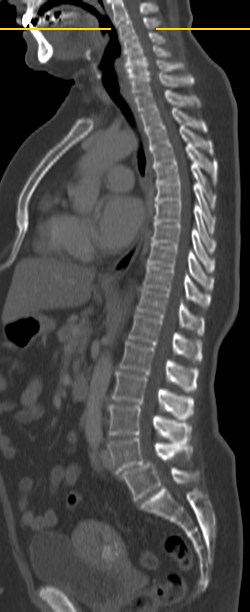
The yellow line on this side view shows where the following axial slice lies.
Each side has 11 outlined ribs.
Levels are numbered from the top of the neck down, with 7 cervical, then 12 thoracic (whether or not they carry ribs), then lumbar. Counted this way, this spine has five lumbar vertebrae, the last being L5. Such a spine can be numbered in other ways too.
The slice is at C3.
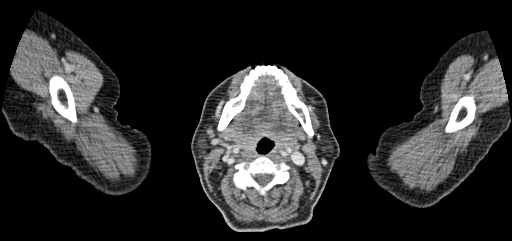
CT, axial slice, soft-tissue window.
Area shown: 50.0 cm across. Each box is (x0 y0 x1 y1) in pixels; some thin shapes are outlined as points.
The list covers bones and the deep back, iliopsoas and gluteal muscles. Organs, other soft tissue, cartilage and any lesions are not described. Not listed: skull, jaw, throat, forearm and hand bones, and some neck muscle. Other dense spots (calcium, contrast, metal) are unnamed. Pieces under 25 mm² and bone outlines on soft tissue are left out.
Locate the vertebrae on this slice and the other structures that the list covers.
Labeled structures:
C3 vertebra: (235 157 287 195) and (281 163 287 170)
Part of C4: (233 173 243 182)
Left humerus: (446 95 475 132)
Right humerus: (49 75 76 122)